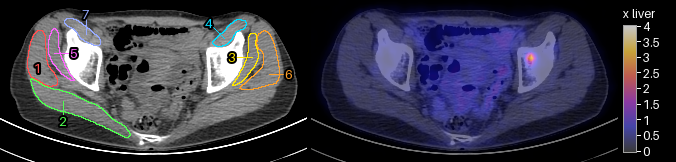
FDG PET/CT, axial view; CT on the left, PET fused with CT on the right.
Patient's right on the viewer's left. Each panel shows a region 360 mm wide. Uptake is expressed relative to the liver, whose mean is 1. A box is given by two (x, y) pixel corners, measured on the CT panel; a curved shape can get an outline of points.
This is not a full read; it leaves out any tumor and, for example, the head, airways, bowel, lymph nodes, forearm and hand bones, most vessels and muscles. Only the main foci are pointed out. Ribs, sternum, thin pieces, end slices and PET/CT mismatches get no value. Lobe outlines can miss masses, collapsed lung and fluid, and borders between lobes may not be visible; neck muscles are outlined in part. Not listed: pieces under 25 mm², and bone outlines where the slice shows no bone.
The slice passes through the pelvis.
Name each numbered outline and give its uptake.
1: right gluteus medius, about 0.3 x liver
2: right gluteus maximus, about 0.3 x liver
3: left gluteus minimus, about 0.3 x liver
4: left iliopsoas muscle, about 0.3 x liver
5: right gluteus minimus, about 0.3 x liver
6: left gluteus medius, about 0.3 x liver
7: right iliopsoas muscle, about 0.4 x liver
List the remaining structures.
Left external iliac or femoral artery: (206, 33)-(213, 39)
Right external iliac or femoral artery: (94, 29)-(101, 34)
Left external iliac or femoral vein: (201, 40)-(206, 49)
Right external iliac or femoral vein: (102, 37)-(109, 46)
Left gluteus maximus: outline (274, 84) (272, 96) (262, 105) (195, 132) (179, 133) (181, 126) (190, 118) (218, 101); about 0.3 x liver
Left iliac bone and acetabulum: (206, 32)-(243, 92); about 0.7 x liver
Right iliac bone and acetabulum: (65, 29)-(101, 90); about 0.5 x liver
Sacrum: (133, 131)-(166, 143)